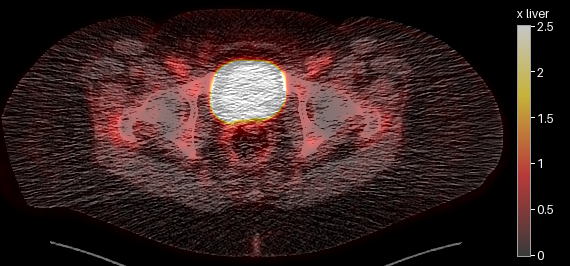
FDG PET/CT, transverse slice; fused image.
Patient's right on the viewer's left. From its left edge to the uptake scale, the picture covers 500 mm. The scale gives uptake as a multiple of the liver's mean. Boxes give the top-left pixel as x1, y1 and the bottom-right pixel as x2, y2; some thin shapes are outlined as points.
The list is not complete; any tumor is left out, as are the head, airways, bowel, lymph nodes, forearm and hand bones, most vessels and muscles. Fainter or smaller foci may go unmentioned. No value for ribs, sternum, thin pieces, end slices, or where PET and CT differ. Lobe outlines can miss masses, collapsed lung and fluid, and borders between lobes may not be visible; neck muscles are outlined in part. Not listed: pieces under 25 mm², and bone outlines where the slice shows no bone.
Pelvis.
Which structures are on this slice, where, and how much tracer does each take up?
Urinary bladder x1=221 y1=64 x2=278 y2=108: peak above 2.5 times the liver's mean, the top of the scale. The left femoral artery is at x1=320 y1=55 x2=330 y2=64. Right femoral artery: x1=166 y1=58 x2=174 y2=65. Left femoral vein at x1=306 y1=55 x2=319 y2=73. Right femoral vein: x1=175 y1=58 x2=188 y2=73. The left gluteus maximus is at x1=280 y1=132 x2=396 y2=207, mean uptake 0.2 times the liver's. The right gluteus maximus is at outline 103,137 152,162 202,175 223,189 227,201 217,210 200,210 129,181 101,161 98,146, mean uptake 0.2 times the liver's. Right gluteus medius at x1=100 y1=105 x2=114 y2=130. Left iliopsoas x1=329 y1=57 x2=357 y2=88: mean uptake 0.3 times the liver's. The right iliopsoas is at x1=143 y1=60 x2=168 y2=84, mean uptake 0.3 times the liver's. Left hip bone around the acetabulum, outline 282,71 320,86 319,93 308,98 305,110 312,122 328,126 334,132 307,156 300,154 303,128 297,100 286,91, mean uptake 0.5 times the liver's. Right hip bone around the acetabulum outline 209,72 215,72 210,90 197,103 193,137 197,157 188,157 163,135 167,129 185,122 191,114 191,106 178,96 175,89: mean uptake 0.6 times the liver's. The coccyx or lowest sacrum is at x1=249 y1=188 x2=259 y2=196. Left femur, x1=313 y1=87 x2=381 y2=138, mean uptake 0.2 times the liver's. Right femur x1=116 y1=89 x2=183 y2=141: mean uptake 0.3 times the liver's.
Increased uptake in or close to the urinary bladder lies at x1=211 y1=60 x2=285 y2=122; peak above 2.5 times the liver's mean, the top of the scale. The bladder's area of uptake on PET is larger than its outline on the CT.